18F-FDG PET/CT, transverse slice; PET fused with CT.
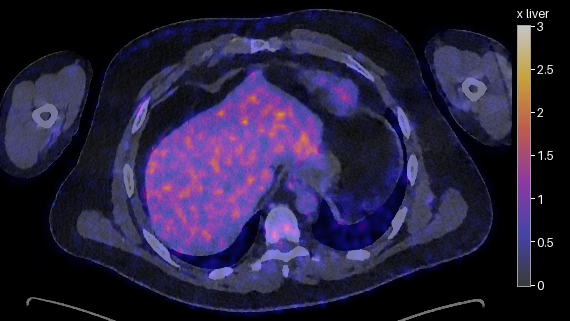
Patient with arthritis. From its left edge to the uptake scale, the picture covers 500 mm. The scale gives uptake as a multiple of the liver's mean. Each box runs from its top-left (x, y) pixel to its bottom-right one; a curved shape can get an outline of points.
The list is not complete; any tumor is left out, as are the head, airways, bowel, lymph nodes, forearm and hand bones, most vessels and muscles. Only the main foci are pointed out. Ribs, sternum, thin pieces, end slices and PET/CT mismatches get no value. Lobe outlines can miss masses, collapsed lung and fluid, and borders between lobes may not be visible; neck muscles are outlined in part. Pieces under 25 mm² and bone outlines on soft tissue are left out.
Level of the lung bases and upper abdomen.
The liver is at (144, 70) to (318, 255), here 1.0 times the whole liver's mean. Left lower lobe, outline (405, 173) (403, 200) (386, 231) (370, 245) (344, 251) (325, 245) (313, 234) (322, 203) (326, 204) (336, 226) (349, 229) (386, 206) (402, 185), mean uptake 0.4 times the liver's. The right lower lobe is at outline (258, 213) (251, 245) (234, 263) (223, 268) (201, 268) (176, 255) (211, 258) (232, 249). Left upper lobe at (388, 110) to (400, 128). Stomach, (301, 144) to (343, 192), mean uptake 0.4 times the liver's. Myocardium at (329, 79) to (357, 110). Right ventricle (301, 70) to (333, 92): mean uptake 0.8 times the liver's. The aorta is at (295, 192) to (317, 214), mean uptake 0.7 times the liver's. Inferior vena cava at (253, 183) to (271, 198). Left deep back muscles (291, 258) to (345, 278): mean uptake 0.3 times the liver's. The right deep back muscles are at (231, 261) to (280, 287), mean uptake 0.3 times the liver's. Left humerus (462, 77) to (486, 100): mean uptake 0.2 times the liver's. Right humerus (32, 103) to (57, 126): mean uptake 0.2 times the liver's. Sternum: (250, 39) to (273, 51). Vertebrae (parts of two levels), (265, 207) to (300, 243) and (264, 247) to (306, 261) and (282, 267) to (287, 277), mean uptake 0.8 times the liver's. The right ribs are at (132, 102) to (146, 133) and (124, 165) to (133, 198) and outline (144, 231) (151, 234) (170, 253) (171, 260) (180, 267) (169, 263) (165, 258) (161, 257) (147, 241) and (211, 267) to (233, 278). Left ribs at (346, 56) to (374, 81) and (398, 110) to (410, 138) and (408, 156) to (416, 186) and (388, 208) to (405, 238) and (345, 250) to (368, 260).